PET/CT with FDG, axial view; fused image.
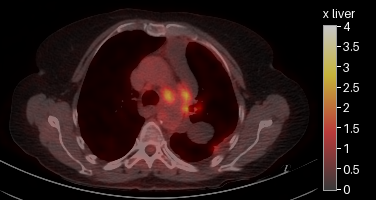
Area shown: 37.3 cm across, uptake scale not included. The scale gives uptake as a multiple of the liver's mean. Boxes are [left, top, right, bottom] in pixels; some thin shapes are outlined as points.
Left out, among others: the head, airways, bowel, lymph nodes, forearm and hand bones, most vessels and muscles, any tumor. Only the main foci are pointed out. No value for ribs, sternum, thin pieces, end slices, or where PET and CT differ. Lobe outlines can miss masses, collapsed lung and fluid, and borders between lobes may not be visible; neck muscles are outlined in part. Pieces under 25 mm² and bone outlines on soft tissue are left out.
The slice passes through the chest.
The left lower lobe is at [171, 134, 210, 161], mean uptake 0.3 times the liver's. The right lower lobe is at outline 138,129 132,146 122,156 111,160 101,158 102,153 118,146. Left upper lobe, [187, 43, 237, 145], mean uptake 0.3 times the liver's. Right upper lobe, [78, 30, 164, 156], mean uptake 0.2 times the liver's. Aorta, [141, 57, 170, 85] and [158, 98, 186, 129], mean uptake 0.8 times the liver's. Left deep back muscles: [153, 161, 173, 176]. Right deep back muscles: [127, 161, 146, 175]. Left scapula: outline 263,120 270,120 271,123 260,130 256,142 235,163 236,168 220,170 221,165 234,160 255,141 259,124. Right scapula: outline 50,116 56,118 59,123 60,137 65,148 84,167 89,169 91,171 90,173 82,172 80,170 80,164 65,150 60,142 58,130 48,120. Sternum: [145, 23, 168, 35]. Vertebrae (parts of two levels) at [140, 122, 162, 143] and outline 141,141 148,142 143,148 148,157 156,152 154,144 159,144 160,151 173,166 168,167 157,157 140,158 131,166 126,166 126,161 139,150 and [146, 159, 153, 166]. Right ribs at [95, 29, 117, 53] and [73, 111, 77, 125] and [77, 137, 83, 148] and outline 135,143 137,143 137,148 120,165 110,169 104,168 110,162 120,159 125,153 130,151 and [87, 155, 96, 163]. Left ribs: [201, 42, 228, 71] and [239, 106, 243, 120] and [229, 135, 237, 149] and outline 164,142 168,150 176,158 194,166 196,171 183,169 175,165 163,151 162,145 and [210, 156, 221, 166].
A focus of increased uptake lies in the chest, left of the midline, next to the aorta, at [179, 87, 191, 115]; peak uptake 2.5 times the liver's mean. There is a focus of increased uptake in the chest, left of the midline, next to the aorta (peak uptake 2.4 times the liver's mean), at [162, 88, 175, 100]. There is a focus of increased uptake in the chest, left of the midline, next to the left upper lobe (peak uptake 1.7 times the liver's mean), at [194, 105, 200, 110].